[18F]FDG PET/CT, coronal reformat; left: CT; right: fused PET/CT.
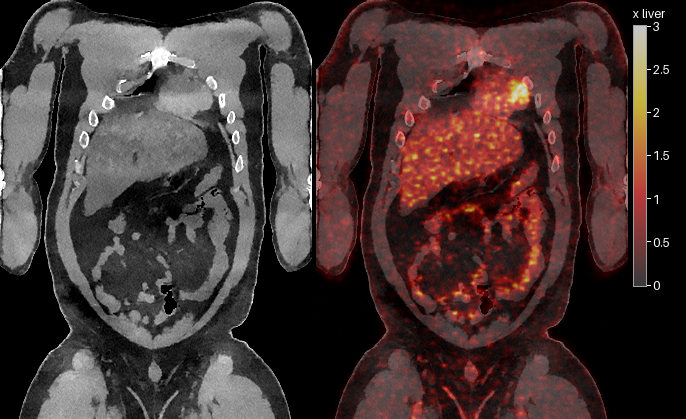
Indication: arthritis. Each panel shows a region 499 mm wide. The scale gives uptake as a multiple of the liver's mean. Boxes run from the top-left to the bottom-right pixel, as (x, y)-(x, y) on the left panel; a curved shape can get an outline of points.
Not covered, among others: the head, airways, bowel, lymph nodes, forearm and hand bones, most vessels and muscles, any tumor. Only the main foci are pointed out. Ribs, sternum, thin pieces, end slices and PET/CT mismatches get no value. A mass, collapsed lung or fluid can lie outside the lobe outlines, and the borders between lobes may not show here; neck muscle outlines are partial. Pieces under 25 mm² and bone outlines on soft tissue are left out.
The plane lies in the front part of the trunk.
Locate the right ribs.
At (101, 95)-(111, 108) and (88, 111)-(96, 125) and (79, 131)-(87, 147).
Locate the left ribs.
At (206, 76)-(217, 88) and (219, 94)-(224, 107) and (228, 111)-(234, 122) and (232, 130)-(238, 143) and (235, 155)-(242, 170).
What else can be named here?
Right humerus: (0, 170)-(1, 180)
Liver: (83, 115)-(202, 214); mean uptake on this slice 1.1 times the whole liver's mean
Heart muscle: (193, 90)-(212, 109); about 2.0 x liver
Gallbladder: (103, 200)-(111, 205)
Stomach with its contents: (163, 171)-(174, 184)
Right ventricle: (158, 75)-(196, 117); about 1.1 x liver
Sternum: (151, 48)-(169, 69)
Middle lobe of the right lung: (133, 80)-(148, 93)
Left humerus: (308, 171)-(311, 185)